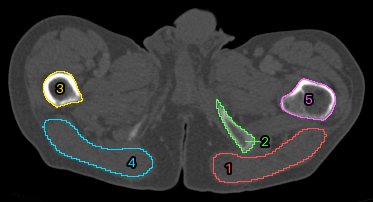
Transverse CT slice, bone window.
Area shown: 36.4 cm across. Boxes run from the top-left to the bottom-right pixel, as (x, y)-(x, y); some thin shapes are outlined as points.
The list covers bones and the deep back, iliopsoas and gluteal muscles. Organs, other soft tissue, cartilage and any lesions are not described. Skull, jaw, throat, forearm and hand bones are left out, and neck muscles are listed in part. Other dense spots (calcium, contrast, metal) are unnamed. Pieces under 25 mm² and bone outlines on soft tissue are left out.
The slice passes through the pelvis.
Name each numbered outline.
1: left gluteus maximus
2: left ischiopubic ramus and ischium
3: right femur
4: right gluteus maximus
5: left femur
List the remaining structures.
Right ischium: (128, 123)-(140, 139)